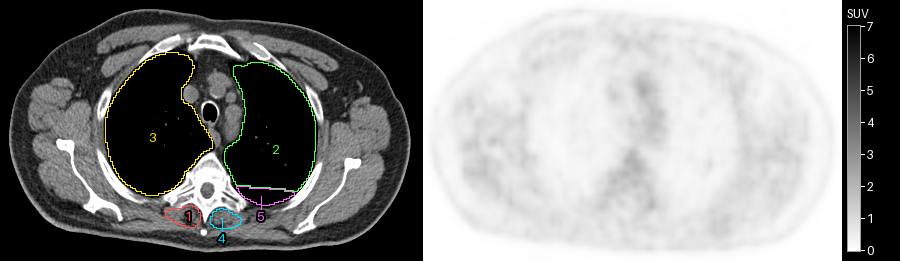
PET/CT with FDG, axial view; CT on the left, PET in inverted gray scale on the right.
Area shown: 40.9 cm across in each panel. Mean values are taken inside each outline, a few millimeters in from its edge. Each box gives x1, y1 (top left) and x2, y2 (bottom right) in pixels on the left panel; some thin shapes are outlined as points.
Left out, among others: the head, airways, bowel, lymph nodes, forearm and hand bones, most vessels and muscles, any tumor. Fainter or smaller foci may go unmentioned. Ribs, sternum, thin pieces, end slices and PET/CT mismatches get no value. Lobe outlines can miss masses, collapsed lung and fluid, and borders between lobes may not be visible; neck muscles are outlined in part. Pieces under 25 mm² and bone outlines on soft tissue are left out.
Chest.
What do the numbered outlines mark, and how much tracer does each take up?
1: right deep back muscles, SUVmean 0.8
2: left upper lobe, SUVmean 0.4
3: right upper lobe, SUVmean 0.4
4: left deep back muscles, SUVmean 0.9
5: left lower lobe
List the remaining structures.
Left scapula: outline 346,158 359,159 360,164 347,172 337,193 317,209 313,217 314,225 296,232 299,223 338,188 343,179
Right scapula: outline 58,139 73,142 73,163 77,172 99,197 118,207 120,218 109,207 94,211 84,207 89,199 88,191 74,172 69,153 57,146; SUVmean 0.9
Sternum: x1=189 y1=34 x2=238 y2=57
Vertebrae (parts of two levels): x1=195 y1=152 x2=224 y2=178 and outline 196,177 220,179 221,193 237,203 238,211 216,205 204,219 194,202 181,207 172,205 176,197 195,188; SUVmean 1.4
Right ribs: x1=138 y1=40 x2=167 y2=64 and x1=98 y1=91 x2=109 y2=119 and outline 98,151 103,155 104,161 115,178 136,199 146,201 133,201 121,195 113,187 102,168 and x1=162 y1=173 x2=191 y2=201
Left ribs: x1=256 y1=49 x2=288 y2=71 and x1=307 y1=86 x2=321 y2=122 and outline 319,163 317,178 308,193 297,204 282,210 290,204 290,200 301,190 and x1=225 y1=177 x2=244 y2=206